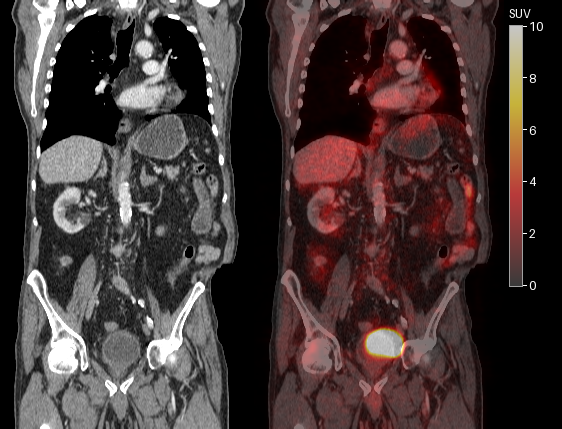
FDG PET/CT, coronal view; left: CT; right: fused PET/CT.
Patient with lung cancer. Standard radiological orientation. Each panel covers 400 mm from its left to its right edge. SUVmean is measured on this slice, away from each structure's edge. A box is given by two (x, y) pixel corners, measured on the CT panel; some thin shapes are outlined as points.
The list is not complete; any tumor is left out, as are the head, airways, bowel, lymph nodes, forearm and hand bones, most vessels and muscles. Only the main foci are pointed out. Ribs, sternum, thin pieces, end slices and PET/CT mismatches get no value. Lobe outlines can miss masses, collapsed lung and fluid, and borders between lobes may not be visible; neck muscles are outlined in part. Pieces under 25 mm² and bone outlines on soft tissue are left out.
The plane lies in the middle of the trunk.
Structures:
Left adrenal gland: (139, 167)-(156, 186)
Right adrenal gland: (95, 159)-(106, 179)
Urinary bladder: (102, 332)-(139, 366); peak above SUV 10, the top of the scale
Right kidney: (53, 187)-(87, 233); SUVmean 1.7, below the liver
Liver: (39, 137)-(101, 184); SUVmean 2.6
Left lower lobe: (173, 103)-(209, 123) and (147, 116)-(153, 119)
Right lower lobe: (41, 81)-(120, 151); SUVmean 0.3, well below the liver
Right middle lobe: (73, 88)-(80, 91)
Left upper lobe: (154, 17)-(207, 106); SUVmean 0.5, well below the liver
Right upper lobe: (49, 15)-(112, 96); SUVmean 0.4, well below the liver
Pancreas: (163, 167)-(179, 179); SUVmean 1.2, below the liver
Stomach: (132, 116)-(186, 160); SUVmean 1.3, below the liver
Myocardium: (166, 90)-(181, 104)
Left atrium: (121, 82)-(161, 108); SUVmean 2.2, below the liver
Aorta: (118, 172)-(131, 224) and (135, 41)-(151, 55); SUVmean 1.8, below the liver
Left iliac artery: (147, 317)-(153, 327) and (137, 298)-(143, 306)
Left iliac vein: (111, 274)-(128, 293); SUVmean 1.1, below the liver
Left external iliac vein: (142, 324)-(150, 334)
Right iliac vein: outline (99, 279) (100, 284) (94, 304) (92, 305) (92, 312) (86, 319) (85, 313) (88, 306) (88, 298) (90, 297) (91, 290) (95, 287); SUVmean 0.8, well below the liver
Portal and splenic vein: (155, 169)-(161, 173)
Pulmonary artery: (142, 60)-(157, 74); SUVmean 1.7, below the liver
Left gluteus medius: (199, 322)-(206, 332) and (201, 303)-(205, 317)
Right gluteus medius: (22, 288)-(36, 357); SUVmean 0.9
Left gluteus minimus: (185, 303)-(201, 342); SUVmean 0.5
Right gluteus minimus: (35, 302)-(48, 353); SUVmean 1.0
Left iliopsoas: outline (189, 288) (190, 293) (187, 302) (173, 322) (169, 332) (165, 336) (155, 336) (151, 300) (157, 303) (161, 313) (166, 311) (172, 313) and (173, 358)-(190, 379); SUVmean 0.8
Right iliopsoas: outline (87, 259) (92, 259) (94, 262) (94, 282) (89, 290) (78, 329) (73, 331) (55, 312) (50, 300) (51, 298) (64, 309) (68, 306) (72, 299) (77, 275) and (49, 378)-(61, 392); SUVmean 0.8
Left ilium, acetabulum and superior pubic ramus: outline (198, 281) (202, 283) (203, 289) (195, 298) (183, 320) (181, 344) (168, 347) (162, 364) (151, 368) (145, 362) (149, 343) (155, 339) (165, 339) (167, 341) (170, 338) (174, 324) (184, 310); SUVmean 0.9
Left hip bone: (121, 375)-(133, 392)
Right ilium and acetabulum: outline (32, 270) (37, 270) (42, 275) (45, 295) (54, 312) (70, 330) (82, 339) (87, 356) (87, 366) (84, 370) (80, 366) (80, 360) (76, 353) (72, 353) (68, 349) (53, 349) (51, 346) (53, 333) (46, 309) (41, 304) (34, 288) (27, 282) (27, 277); SUVmean 1.1
Right pubic bone: (105, 380)-(116, 394)
Left clavicle: (170, 0)-(175, 1)
Right clavicle: (73, 0)-(84, 6)
Left femur: (168, 352)-(175, 362)
Right femur: (48, 345)-(76, 374) and (40, 423)-(49, 428); SUVmean 1.2
Left humerus: (196, 0)-(219, 6); SUVmean 0.5
Right humerus: (32, 0)-(58, 14); SUVmean 0.3
Right scapula: outline (53, 11) (54, 20) (45, 37) (34, 82) (35, 115) (32, 115) (32, 81) (37, 41) (40, 35) (38, 13) (50, 15) and (66, 0)-(72, 8); SUVmean 0.9
Vertebra: (118, 0)-(136, 6)
Right ribs: (84, 9)-(95, 16) and (66, 24)-(73, 31) and (55, 43)-(59, 50) and (50, 58)-(54, 65) and (48, 71)-(51, 78) and (46, 84)-(49, 93) and (43, 99)-(47, 108) and (43, 120)-(45, 128) and (37, 146)-(39, 158) and (31, 182)-(34, 190) and (34, 217)-(36, 224)
Left ribs: (168, 15)-(178, 20) and (187, 26)-(195, 33) and (198, 43)-(204, 50) and (203, 58)-(208, 65) and (206, 73)-(211, 81) and (207, 88)-(211, 96) and (208, 105)-(212, 113) and (213, 126)-(216, 136) and (219, 155)-(223, 164) and (222, 195)-(226, 201)
On PET there is increased uptake at (110, 328)-(150, 359), in or next to the urinary bladder (peak above SUV 10, the top of the scale).
There is increased uptake outside the named organs at (212, 185)-(217, 198) (peak SUV 4.7 in this picture).